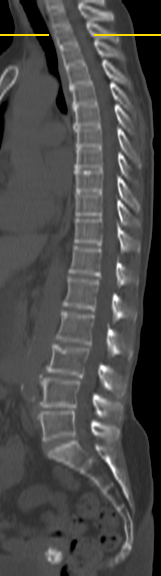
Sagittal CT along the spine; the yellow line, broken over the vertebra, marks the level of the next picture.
Level: T2.
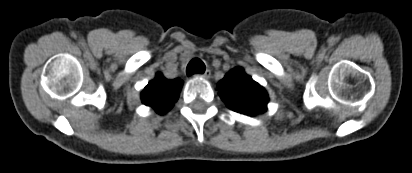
Transverse CT slice, soft-tissue window.
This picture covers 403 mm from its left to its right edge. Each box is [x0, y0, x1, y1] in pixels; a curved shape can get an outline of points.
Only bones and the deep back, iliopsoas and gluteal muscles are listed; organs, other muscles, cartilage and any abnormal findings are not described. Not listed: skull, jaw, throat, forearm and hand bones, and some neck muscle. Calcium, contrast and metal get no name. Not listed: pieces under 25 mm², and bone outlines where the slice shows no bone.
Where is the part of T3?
At [221, 114, 234, 124].
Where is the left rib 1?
At [253, 75, 266, 85].
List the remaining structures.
Left clavicle: [256, 53, 283, 76]
Left rib 2: [268, 103, 277, 114]
Left paraspinal muscles: [205, 120, 230, 141]
Right clavicle: [125, 51, 149, 73]
Right paraspinal muscles: [164, 117, 194, 139]
Right humerus: [40, 53, 82, 99]
Right rib 1: [135, 80, 147, 90]
Right rib 2: [138, 105, 149, 116]
Right scapula: [68, 86, 105, 108] and [54, 116, 72, 134]
Left rib 3: [230, 112, 258, 124]
Left humerus: [328, 60, 374, 108]
T2: [184, 77, 212, 102] and outline 182,108 187,108 193,114 198,115 206,114 207,111 213,109 217,111 204,120 201,126 201,141 199,141 195,126 181,113
Left scapula: [304, 79, 338, 108] and [337, 120, 362, 135]